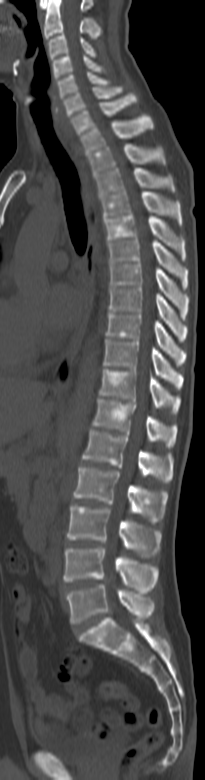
CT, side view through the middle of the spine, bone window.
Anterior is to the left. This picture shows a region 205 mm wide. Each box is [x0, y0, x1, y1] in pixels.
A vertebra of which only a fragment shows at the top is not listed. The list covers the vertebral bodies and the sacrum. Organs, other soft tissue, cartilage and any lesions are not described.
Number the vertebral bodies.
[{"structure": "C2", "location": "[44, 0, 62, 38] (only partly shown)"}, {"structure": "C3", "location": "[49, 36, 66, 55]"}, {"structure": "C4", "location": "[54, 57, 71, 74]"}, {"structure": "C5", "location": "[59, 78, 76, 92]"}, {"structure": "C6", "location": "[66, 96, 83, 111]"}, {"structure": "C7", "location": "[72, 113, 92, 130]"}, {"structure": "T1", "location": "[83, 130, 102, 149]"}, {"structure": "T2", "location": "[90, 150, 113, 170]"}, {"structure": "T3", "location": "[97, 171, 122, 191]"}, {"structure": "T4", "location": "[102, 194, 128, 215]"}, {"structure": "T5", "location": "[106, 216, 136, 239]"}, {"structure": "T6", "location": "[109, 240, 139, 260]"}, {"structure": "T7", "location": "[111, 264, 142, 284]"}, {"structure": "T8", "location": "[109, 291, 142, 311]"}, {"structure": "T9", "location": "[108, 315, 141, 338]"}, {"structure": "T10", "location": "[105, 342, 139, 366]"}, {"structure": "T11", "location": "[101, 372, 136, 398]"}, {"structure": "T12", "location": "[95, 401, 134, 431]"}, {"structure": "L1", "location": "[86, 432, 127, 464]"}, {"structure": "L2", "location": "[75, 468, 118, 500]"}, {"structure": "L3", "location": "[69, 506, 108, 539]"}, {"structure": "L4", "location": "[64, 549, 104, 580]"}, {"structure": "L5", "location": "[68, 586, 107, 623]"}, {"structure": "sacrum and coccyx", "location": "[78, 618, 183, 770]"}]